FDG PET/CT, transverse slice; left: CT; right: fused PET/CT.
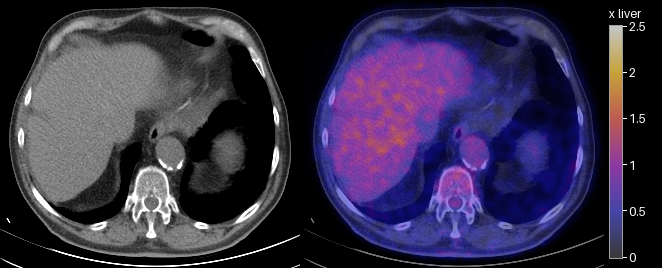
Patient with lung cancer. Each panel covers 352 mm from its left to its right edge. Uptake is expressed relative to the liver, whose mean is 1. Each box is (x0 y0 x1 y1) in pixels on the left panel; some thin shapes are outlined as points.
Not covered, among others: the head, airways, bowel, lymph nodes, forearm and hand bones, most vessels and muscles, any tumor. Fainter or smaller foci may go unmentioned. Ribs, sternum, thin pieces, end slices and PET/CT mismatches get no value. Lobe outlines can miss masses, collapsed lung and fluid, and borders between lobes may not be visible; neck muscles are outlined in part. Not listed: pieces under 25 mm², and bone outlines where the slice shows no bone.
Lower chest and upper abdomen.
[{"structure": "liver", "location": "(28 46 157 200)", "uptake": "mean uptake on this slice 1.0 times the whole liver's mean"}, {"structure": "left lower lobe", "location": "(180 94 274 223)", "uptake": "mean uptake 0.4 times the liver's"}, {"structure": "right lower lobe", "location": "outline 134,144 141,151 130,171 124,201 114,214 94,223 81,223 63,215 54,207 71,212 87,212 114,201 121,188 122,156 125,149"}, {"structure": "left upper lobe", "location": "(229 46 267 97)", "uptake": "mean uptake 0.1 times the liver's"}, {"structure": "right ventricle", "location": "(169 76 194 91)"}, {"structure": "aorta", "location": "(156 138 184 169)", "uptake": "mean uptake 0.8 times the liver's"}, {"structure": "inferior vena cava", "location": "(111 111 134 138)", "uptake": "mean uptake 0.7 times the liver's"}, {"structure": "left deep back muscles", "location": "(157 220 214 246)", "uptake": "mean uptake 0.4 times the liver's"}, {"structure": "right deep back muscles", "location": "(94 219 145 242)", "uptake": "mean uptake 0.4 times the liver's"}, {"structure": "vertebrae (parts of two levels)", "location": "(132 167 170 224) and (147 221 155 237)", "uptake": "mean uptake 0.9 times the liver's"}, {"structure": "right ribs", "location": "(25 89 30 105) and (18 129 23 146) and (33 189 57 216) and (125 196 132 209) and (91 222 106 229)"}, {"structure": "left ribs", "location": "(253 58 264 77) and (273 108 278 125) and (271 148 277 173) and (170 198 177 211) and (235 204 258 223) and (194 222 207 228)"}]